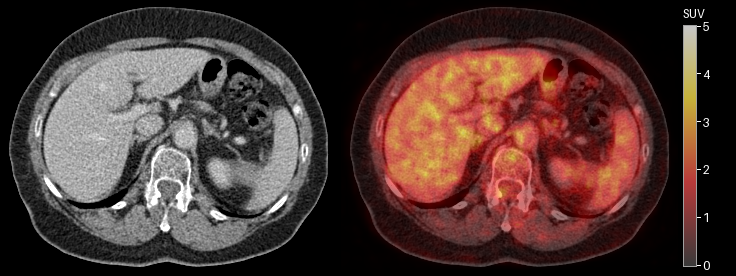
[18F]FDG PET/CT, axial slice; left: CT; right: fused PET/CT.
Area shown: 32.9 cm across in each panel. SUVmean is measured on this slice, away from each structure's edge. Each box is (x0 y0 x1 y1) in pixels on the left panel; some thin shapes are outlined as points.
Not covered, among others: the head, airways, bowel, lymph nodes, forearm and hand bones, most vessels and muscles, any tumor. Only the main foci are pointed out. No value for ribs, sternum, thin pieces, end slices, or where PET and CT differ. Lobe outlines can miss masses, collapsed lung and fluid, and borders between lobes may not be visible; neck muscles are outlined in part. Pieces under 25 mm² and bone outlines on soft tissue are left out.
Abdominal level.
Left adrenal gland: (203 119 219 138). The right adrenal gland is at (130 134 149 146). The left kidney is at (209 159 228 186). Liver, (43 48 211 198) and (146 102 162 115), SUVmean 2.4. Right lower lobe at (103 191 125 206) and (78 204 100 206). The pancreas is at (198 102 208 109). Spleen, (229 107 297 206), SUVmean 2.0, below the liver. Stomach, (198 56 226 98), SUVmean 1.8, below the liver. Aorta (173 127 195 147): SUVmean 2.2, similar to the liver. Inferior vena cava, (135 114 163 135), SUVmean 2.5, similar to the liver. Portal and splenic vein: (106 104 148 121) and (235 136 245 143) and (132 76 142 81). Left deep back muscles, (173 208 243 247), SUVmean 1.0. Right deep back muscles, (87 207 159 241), SUVmean 0.8. The vertebrae (parts of two levels) are at (146 148 191 210) and (170 202 180 207) and (161 210 169 230), SUVmean 2.0. Right ribs at (35 118 40 135) and (44 178 62 197) and (112 202 125 207). Left ribs at (293 107 302 115) and (301 145 306 161) and (267 196 286 214) and (210 210 225 218).